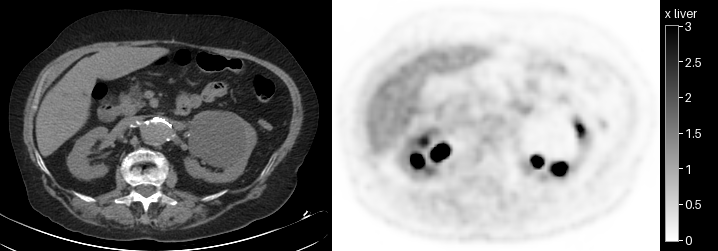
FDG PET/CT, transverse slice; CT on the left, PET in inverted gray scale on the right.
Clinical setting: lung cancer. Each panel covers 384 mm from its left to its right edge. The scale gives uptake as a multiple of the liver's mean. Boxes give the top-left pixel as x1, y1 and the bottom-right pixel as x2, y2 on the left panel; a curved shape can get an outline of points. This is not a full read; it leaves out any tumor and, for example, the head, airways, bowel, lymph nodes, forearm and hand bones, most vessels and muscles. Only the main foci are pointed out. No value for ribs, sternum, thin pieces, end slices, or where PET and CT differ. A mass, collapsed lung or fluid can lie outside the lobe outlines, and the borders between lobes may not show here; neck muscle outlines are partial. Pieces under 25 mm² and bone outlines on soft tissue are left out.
Abdomen.
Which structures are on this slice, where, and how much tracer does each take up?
[{"structure": "left kidney", "location": "x1=184 y1=119 x2=256 y2=182", "uptake": "mean uptake 1.0 times the liver's"}, {"structure": "right kidney", "location": "x1=66 y1=126 x2=107 y2=179", "uptake": "mean uptake 2.0 times the liver's"}, {"structure": "liver", "location": "outline 119,46 163,47 168,52 145,67 123,76 113,79 97,78 88,94 90,108 86,122 51,154 42,155 35,134 35,120 46,94 76,62 103,48", "uptake": "here 1.1 times the whole liver's mean"}, {"structure": "pancreas", "location": "x1=117 y1=89 x2=145 y2=114", "uptake": "mean uptake 0.7 times the liver's"}, {"structure": "aorta", "location": "x1=141 y1=119 x2=170 y2=143", "uptake": "mean uptake 0.8 times the liver's"}, {"structure": "inferior vena cava", "location": "x1=120 y1=116 x2=140 y2=127"}, {"structure": "left deep back muscles", "location": "x1=151 y1=201 x2=201 y2=228", "uptake": "mean uptake 0.4 times the liver's"}, {"structure": "right deep back muscles", "location": "x1=81 y1=206 x2=140 y2=224", "uptake": "mean uptake 0.5 times the liver's"}, {"structure": "left psoas", "location": "x1=169 y1=174 x2=173 y2=185"}, {"structure": "right psoas", "location": "x1=115 y1=172 x2=123 y2=188"}, {"structure": "vertebrae (parts of two levels)", "location": "x1=123 y1=150 x2=163 y2=168 and x1=126 y1=174 x2=165 y2=187 and outline 132,192 144,198 159,192 175,203 151,201 145,210 140,200 133,200 128,204 115,201", "uptake": "mean uptake 0.7 times the liver's"}, {"structure": "right ribs", "location": "x1=36 y1=153 x2=48 y2=173 and x1=74 y1=192 x2=93 y2=201"}, {"structure": "left rib", "location": "x1=203 y1=191 x2=225 y2=200"}]
On PET there is increased uptake at x1=198 y1=155 x2=211 y2=168, x1=218 y1=161 x2=236 y2=176 and x1=244 y1=123 x2=252 y2=136, in or next to the left kidney (highest among them: peak above 3 times the liver's mean, the top of the scale). Increased uptake in or close to the right kidney lies at x1=78 y1=152 x2=93 y2=169, x1=86 y1=136 x2=96 y2=146 and x1=98 y1=143 x2=118 y2=162; brightest of these: peak above 3 times the liver's mean, the top of the scale.